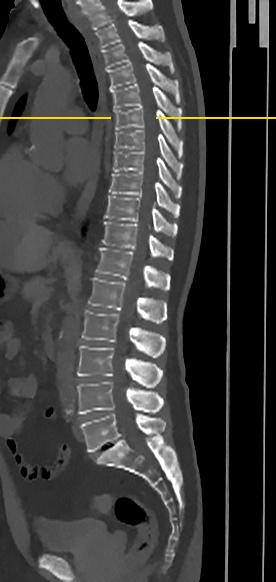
The yellow line on this side view shows where the following axial slice lies.
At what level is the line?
The line crosses the T6 vertebral body.
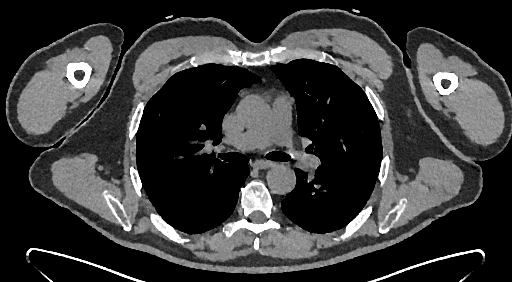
CT, axial slice, soft-tissue window.
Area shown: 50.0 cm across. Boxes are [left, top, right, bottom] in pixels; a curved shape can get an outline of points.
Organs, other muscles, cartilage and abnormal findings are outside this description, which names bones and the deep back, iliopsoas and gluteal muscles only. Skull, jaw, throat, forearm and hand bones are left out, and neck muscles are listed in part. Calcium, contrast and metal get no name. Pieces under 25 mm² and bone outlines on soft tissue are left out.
On this slice:
- Part of T5: [253, 240, 258, 248]
- T6: [241, 183, 271, 216] and [224, 221, 278, 234]
- Left rib 3: [320, 52, 331, 61]
- Left rib 4: [366, 85, 384, 118]
- Left rib 5: [380, 156, 388, 184]
- Left rib 6: [341, 207, 371, 238]
- Right rib 3: [184, 59, 196, 66]
- Right rib 4: [129, 102, 142, 138]
- Right rib 5: [131, 167, 140, 195]
- Right rib 6: outline 151,213 170,225 178,238 187,240 175,241 167,237 155,226
- Sternum: [240, 51, 271, 65]
- Left humerus: [434, 71, 458, 94]
- Right humerus: [66, 61, 91, 87]
- Left scapula: [381, 200, 406, 232]
- Right scapula: outline 104,192 111,195 122,206 131,226 129,229 124,228 116,219 104,197
- Left paraspinal muscles: [261, 232, 303, 251]
- Right paraspinal muscles: [212, 230, 251, 249]